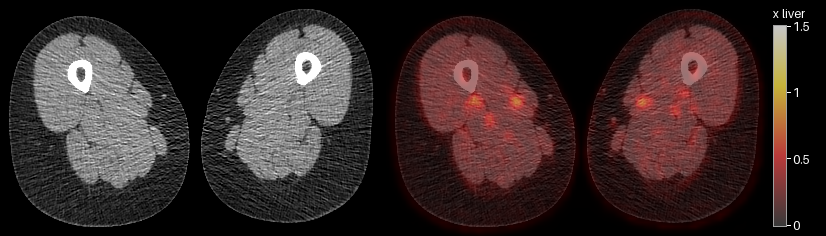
FDG PET/CT, transverse slice; CT on the left, PET fused with CT on the right.
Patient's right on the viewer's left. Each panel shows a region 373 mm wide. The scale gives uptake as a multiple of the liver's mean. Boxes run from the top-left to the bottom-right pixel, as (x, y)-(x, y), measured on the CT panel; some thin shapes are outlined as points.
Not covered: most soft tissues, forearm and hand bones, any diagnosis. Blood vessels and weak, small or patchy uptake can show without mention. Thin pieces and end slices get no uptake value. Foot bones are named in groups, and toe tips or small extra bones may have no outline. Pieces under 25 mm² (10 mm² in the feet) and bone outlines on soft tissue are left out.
Thighs.
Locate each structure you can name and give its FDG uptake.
Left femur (294, 51)-(321, 85): mean uptake 0.2 times the liver's. Right femur, (67, 59)-(92, 92), mean uptake 0.3 times the liver's.